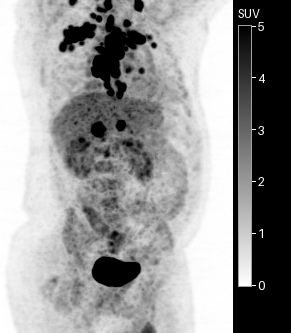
FDG PET maximum intensity projection (MIP), right anterior oblique view, rotated 35°, from the shoulders to the upper thighs; darker means more uptake.
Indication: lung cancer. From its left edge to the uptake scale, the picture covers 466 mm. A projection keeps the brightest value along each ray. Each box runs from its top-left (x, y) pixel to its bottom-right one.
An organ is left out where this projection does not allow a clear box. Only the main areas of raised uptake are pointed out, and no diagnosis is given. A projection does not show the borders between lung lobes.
From top to bottom:
- Liver: (52, 89) to (168, 173); projected value about SUV 3.0
- Right kidney: (59, 123) to (102, 177); peak above SUV 5, the top of the scale
- Left kidney: (115, 127) to (157, 182); peak above SUV 5, the top of the scale
- Urinary bladder: (90, 254) to (142, 288); peak above SUV 5, the top of the scale
Focal uptake in the right lung field, in or next to the right upper lobe, at (67, 26) to (78, 43): peak above SUV 5, the top of the scale. Focal uptake in the chest, right of the midline, at (77, 22) to (97, 45): peak above SUV 5, the top of the scale. An area of increased uptake lies in the chest, covering (90, 13) to (146, 100); peak above SUV 5, the top of the scale. Focal uptake in the lower neck, left of the midline, at (133, 0) to (144, 12): peak above SUV 5, the top of the scale. A focus of increased uptake lies in the lower neck, right of the midline, at (94, 0) to (113, 14); peak above SUV 5, the top of the scale. There is a focus of increased uptake in the lower neck, right of the midline (peak above SUV 5, the top of the scale), at (68, 0) to (77, 5).
Further areas of uptake project over the abdomen or pelvis at (114, 119) to (128, 131), (109, 230) to (119, 240) and (103, 125) to (107, 136); highest among them: peak above SUV 5, the top of the scale.